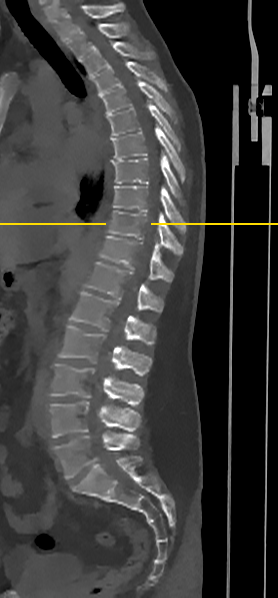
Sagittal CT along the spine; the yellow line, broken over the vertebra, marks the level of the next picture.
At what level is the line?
The line crosses the T10 vertebral body.
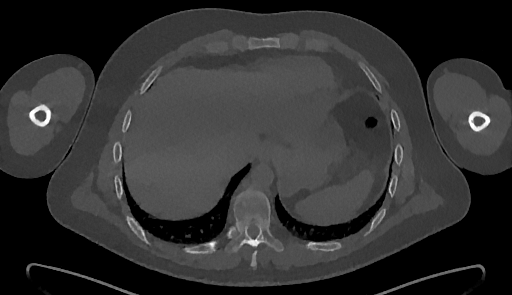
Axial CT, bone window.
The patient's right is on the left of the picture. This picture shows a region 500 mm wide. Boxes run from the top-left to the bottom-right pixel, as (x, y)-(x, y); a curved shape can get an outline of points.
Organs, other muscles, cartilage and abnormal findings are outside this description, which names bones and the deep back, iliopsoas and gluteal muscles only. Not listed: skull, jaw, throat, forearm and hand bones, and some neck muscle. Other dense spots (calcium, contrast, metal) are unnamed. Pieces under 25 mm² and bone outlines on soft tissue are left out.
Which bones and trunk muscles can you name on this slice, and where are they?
The part of T9 is at (250, 253)-(255, 267). T10 vertebra: (226, 190)-(283, 253). Left 5th rib at (358, 62)-(380, 91). Left 6th rib: (391, 109)-(399, 130). Left 7th rib: (395, 143)-(402, 164). Left 8th rib at (389, 175)-(397, 196). The left 9th rib is at (365, 208)-(385, 235). The left 10th rib is at (304, 242)-(340, 250). Right 5th rib at (140, 66)-(162, 93). Right 6th rib at (123, 109)-(131, 131). Right 7th rib at (114, 142)-(120, 162). The right 8th rib is at (115, 175)-(122, 198). Right 9th rib at (126, 216)-(148, 242). Right 10th rib at (183, 241)-(218, 253) and (225, 226)-(236, 238). Sternum at (247, 38)-(279, 48). The left humerus is at (468, 110)-(490, 132). Right humerus at (29, 104)-(51, 126). Left deep back muscles: (258, 245)-(313, 267). Right deep back muscles at (203, 248)-(250, 267).